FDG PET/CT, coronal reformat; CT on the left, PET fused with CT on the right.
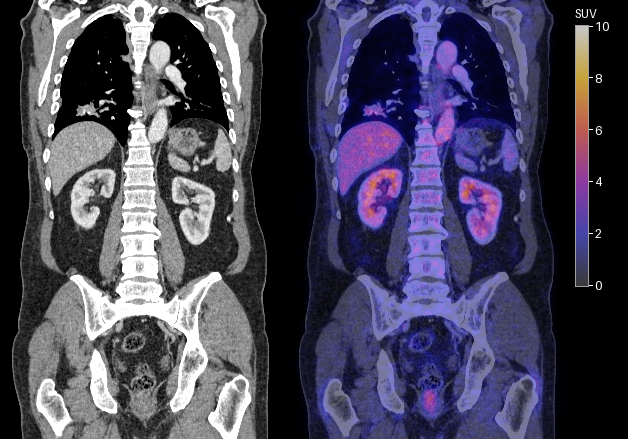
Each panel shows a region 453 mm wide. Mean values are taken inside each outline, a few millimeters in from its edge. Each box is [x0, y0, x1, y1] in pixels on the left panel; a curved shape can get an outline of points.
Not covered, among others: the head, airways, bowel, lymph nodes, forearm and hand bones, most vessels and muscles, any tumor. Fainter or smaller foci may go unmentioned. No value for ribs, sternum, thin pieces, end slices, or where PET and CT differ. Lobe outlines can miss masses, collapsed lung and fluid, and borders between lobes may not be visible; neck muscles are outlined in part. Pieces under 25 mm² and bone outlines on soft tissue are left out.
The plane lies in the back part of the trunk.
Structures:
- Left kidney: [171, 176, 214, 244]; SUVmean about 3.9, similar to the liver
- Right kidney: [70, 169, 114, 228]; SUVmean about 4.3, above the liver
- Liver: [49, 121, 114, 196]; SUVmean about 3.6
- Left lower lobe: [171, 94, 227, 129]; SUVmean about 1.0, well below the liver
- Right lower lobe: outline 127,68 130,76 120,81 122,86 119,89 120,92 128,85 131,92 131,103 126,109 128,125 126,126 126,138 123,144 104,125 112,122 122,108 120,101 111,95 112,88 104,91 106,95 87,98 83,102 80,100 74,101 70,106 70,115 74,120 78,121 64,125 52,136 62,101 74,94 86,92 114,79; SUVmean about 0.9, well below the liver
- Left upper lobe: [153, 13, 222, 99]; SUVmean about 0.8, well below the liver
- Right upper lobe: [60, 14, 126, 100]; SUVmean about 0.7, well below the liver
- Spleen: [211, 129, 231, 170] and [168, 154, 189, 170]; SUVmean about 2.3, below the liver
- Stomach: [168, 127, 199, 155]; SUVmean about 1.7, below the liver
- Aorta: [149, 41, 169, 71] and [148, 109, 166, 142]; SUVmean about 3.3, similar to the liver
- Portal and splenic vein: [199, 158, 211, 166] and [193, 165, 197, 170]
- Pulmonary artery: [164, 64, 185, 88]; SUVmean about 2.6, below the liver
- Right deep back muscles: [120, 0, 131, 3]
- Right gluteus maximus: [30, 324, 51, 370]; SUVmean about 0.8
- Left gluteus medius: [205, 282, 250, 370]; SUVmean about 0.8
- Right gluteus medius: [48, 281, 81, 340] and [38, 352, 55, 379]; SUVmean about 0.7
- Left gluteus minimus: outline 207,343 215,349 220,359 222,360 224,366 223,367 209,352 209,350 207,349
- Left psoas: [156, 195, 182, 279]; SUVmean about 0.8
- Left iliopsoas: [183, 282, 192, 292]
- Right psoas: [101, 192, 121, 276]; SUVmean about 0.9
- Left hip bone: outline 211,272 218,272 220,279 206,291 196,317 198,339 206,353 206,365 194,380 189,400 183,407 174,411 171,409 170,402 177,389 179,364 187,342 186,335 174,326 179,310 179,302 185,300 193,292 195,285; SUVmean about 1.2
- Right ilium: outline 74,274 81,276 81,279 87,285 100,292 100,301 98,302 100,318 107,327 92,340 89,339 85,329 85,305 81,291 70,279 70,276; SUVmean about 1.4
- Right hip bone: [88, 348, 116, 412]; SUVmean about 1.1
- Sacrum: [101, 297, 178, 327]; SUVmean about 1.6
- Left clavicle: [196, 0, 220, 6]
- Right clavicle: [72, 0, 85, 3]
- Left femur: [209, 375, 250, 438]; SUVmean about 0.7
- Right femur: [37, 378, 70, 436]; SUVmean about 0.6
- Left scapula: outline 210,3 216,6 225,5 233,12 231,35 237,47 239,60 239,93 237,96 232,81 231,59 223,31 215,20 205,15 205,6; SUVmean about 0.9
- Right scapula: outline 76,7 78,8 78,16 66,23 56,36 45,95 39,104 38,89 51,55 54,40 52,16 62,17 and [38, 0, 55, 9]; SUVmean about 1.1
- Vertebrae (parts of 14 levels): [127, 0, 150, 8] and outline 117,4 121,4 127,10 133,9 133,16 136,21 143,20 144,9 151,9 156,6 148,17 148,24 131,25 129,24 131,19 120,11 and [132, 28, 148, 40] and [132, 42, 147, 54] and [134, 55, 144, 68] and [133, 114, 139, 116] and [133, 124, 143, 126] and [129, 129, 147, 144] and [126, 147, 152, 164] and [124, 167, 154, 184] and [122, 190, 155, 207] and [121, 212, 157, 231] and [120, 234, 159, 256] and [121, 257, 157, 278] and [116, 281, 161, 301]; SUVmean about 2.4
- Right ribs: outline 113,4 117,10 96,16 93,20 89,21 84,26 81,26 87,17 and [126, 23, 129, 31] and [66, 39, 72, 48] and [60, 56, 65, 66] and [54, 74, 60, 83] and [52, 89, 59, 100] and [51, 102, 57, 113] and [48, 124, 53, 136] and [43, 149, 48, 162] and [45, 178, 49, 189] and [50, 212, 53, 217]
- Left ribs: [158, 7, 166, 13] and [190, 21, 203, 31] and [149, 22, 152, 29] and [209, 43, 215, 52] and [216, 61, 222, 70] and [220, 77, 225, 87] and [223, 92, 229, 103] and [226, 109, 233, 121] and [229, 129, 234, 142] and [233, 159, 236, 170] and [234, 191, 236, 200] and [227, 217, 229, 220]
Increased uptake in or close to the left kidney lies at [176, 184, 186, 196]; peak SUV 6.7 in this picture. Increased uptake in or close to the right kidney lies at [81, 209, 84, 214], [82, 180, 88, 188] and [99, 171, 107, 178]; brightest of these: peak SUV 6.8 in this picture.